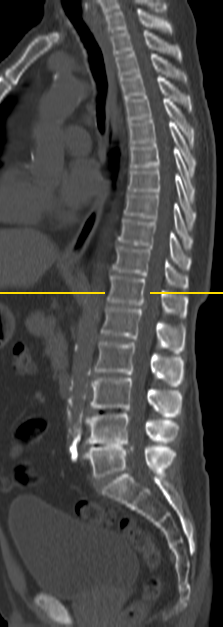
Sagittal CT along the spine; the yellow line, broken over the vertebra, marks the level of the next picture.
The line crosses the T12 vertebral body.
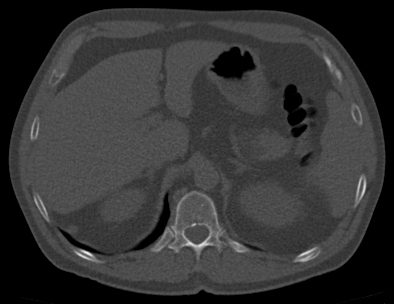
Axial CT, bone window.
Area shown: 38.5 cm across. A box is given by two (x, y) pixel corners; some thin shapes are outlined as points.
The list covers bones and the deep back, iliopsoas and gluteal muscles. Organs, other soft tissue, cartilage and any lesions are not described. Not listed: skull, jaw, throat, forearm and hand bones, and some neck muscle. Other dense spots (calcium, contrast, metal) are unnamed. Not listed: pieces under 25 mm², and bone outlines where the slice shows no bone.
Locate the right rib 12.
At (151, 228)-(173, 251).
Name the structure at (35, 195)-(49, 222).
Right rib 10.
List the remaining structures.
Left rib 11: (293, 247)-(320, 262)
Left rib 12: (227, 239)-(246, 251)
Right rib 8: (48, 69)-(63, 85)
Right rib 11: (75, 249)-(104, 262)
Right paraspinal muscles: (119, 252)-(191, 279)
Left rib 10: (355, 175)-(365, 206)
T12: (169, 192)-(224, 254)
Left rib 9: (352, 104)-(361, 125)
Right rib 9: (30, 116)-(38, 140)
Left paraspinal muscles: (204, 250)-(278, 280)